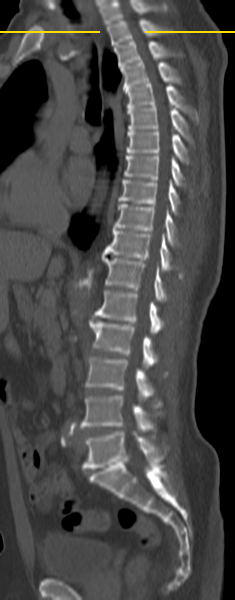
The yellow line on this side view shows where the following axial slice lies.
The line crosses the T2 vertebral body.
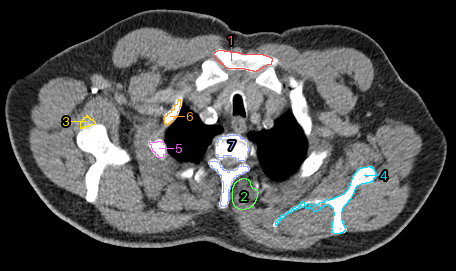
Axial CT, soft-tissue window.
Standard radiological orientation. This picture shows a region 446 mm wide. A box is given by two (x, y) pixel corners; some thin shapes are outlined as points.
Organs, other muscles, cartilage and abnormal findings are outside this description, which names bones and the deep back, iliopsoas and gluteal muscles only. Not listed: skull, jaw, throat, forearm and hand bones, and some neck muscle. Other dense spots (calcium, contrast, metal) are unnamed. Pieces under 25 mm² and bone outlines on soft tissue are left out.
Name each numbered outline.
1: sternum
2: left deep back muscles
3: right humerus
4: left scapula
5: right 2nd rib
6: right 1st rib
7: T2 vertebra
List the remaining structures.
Part of T3: (195, 170)-(205, 180)
Left 1st rib: (291, 81)-(310, 134)
Left 2nd rib: (301, 153)-(325, 175)
Right 3rd rib: (184, 170)-(192, 175)
Left clavicle: (256, 67)-(281, 92)
Right clavicle: (195, 59)-(227, 90)
Right scapula: (77, 124)-(129, 201)
Right deep back muscles: (192, 172)-(220, 203)